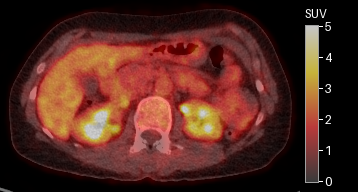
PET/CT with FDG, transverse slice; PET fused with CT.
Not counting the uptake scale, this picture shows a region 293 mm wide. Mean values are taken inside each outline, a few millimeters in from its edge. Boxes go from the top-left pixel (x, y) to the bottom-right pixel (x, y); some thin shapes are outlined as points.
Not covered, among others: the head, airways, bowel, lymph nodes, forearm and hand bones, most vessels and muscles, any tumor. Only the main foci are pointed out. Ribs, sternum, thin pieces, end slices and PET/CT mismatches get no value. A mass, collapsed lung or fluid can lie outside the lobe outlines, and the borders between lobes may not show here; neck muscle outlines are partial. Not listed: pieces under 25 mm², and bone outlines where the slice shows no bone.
The slice passes through the abdomen.
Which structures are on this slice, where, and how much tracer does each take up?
Gallbladder (73, 70) to (97, 94): SUVmean 1.3. The left kidney is at (184, 99) to (221, 139), SUVmean 3.6. The right kidney is at (72, 104) to (109, 143), SUVmean 4.1. Liver outline (90, 43) (141, 47) (143, 51) (124, 58) (117, 65) (79, 69) (72, 75) (83, 94) (68, 135) (62, 139) (39, 119) (36, 102) (39, 86) (62, 56): SUVmean 2.6. Pancreas, (118, 64) to (149, 86), SUVmean 1.8. Stomach (155, 37) to (206, 65): SUVmean 1.6. The aorta is at (155, 76) to (172, 94), SUVmean 2.1. The inferior vena cava is at (127, 83) to (145, 98). Left deep back muscles (155, 147) to (217, 173): SUVmean 0.9. The right deep back muscles are at (85, 146) to (146, 172), SUVmean 0.8. The left psoas is at (174, 113) to (181, 136). Right psoas at (124, 119) to (131, 135). Vertebrae (parts of two levels), (130, 97) to (171, 153) and (138, 144) to (144, 149), SUVmean 2.2. The right ribs are at (37, 64) to (43, 72) and (30, 87) to (35, 98) and (43, 128) to (51, 137). Left ribs: (256, 81) to (262, 90) and (256, 115) to (262, 123).
On PET there is increased uptake at (181, 106) to (188, 113), (198, 109) to (208, 118) and (204, 124) to (212, 132), in or next to the left kidney (highest among them: peak above SUV 5, the top of the scale). On PET there is increased uptake at (84, 110) to (107, 139), in or next to the right kidney (peak above SUV 5, the top of the scale).